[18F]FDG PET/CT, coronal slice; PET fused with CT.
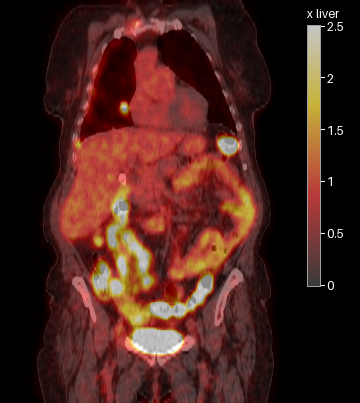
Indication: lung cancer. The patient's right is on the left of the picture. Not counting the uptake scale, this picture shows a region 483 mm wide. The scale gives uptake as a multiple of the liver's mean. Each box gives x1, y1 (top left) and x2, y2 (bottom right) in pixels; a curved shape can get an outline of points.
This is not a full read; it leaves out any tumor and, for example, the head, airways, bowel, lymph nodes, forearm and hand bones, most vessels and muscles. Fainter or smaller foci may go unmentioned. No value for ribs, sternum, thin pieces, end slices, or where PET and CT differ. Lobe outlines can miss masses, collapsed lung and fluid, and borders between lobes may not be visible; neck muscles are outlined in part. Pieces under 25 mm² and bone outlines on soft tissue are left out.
The plane lies in the middle of the trunk.
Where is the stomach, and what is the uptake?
At x1=177 y1=134 x2=205 y2=155; mean uptake 1.0 times the liver's.
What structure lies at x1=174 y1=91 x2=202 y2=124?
Left ventricle, mean uptake 0.6 times the liver's.
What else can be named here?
Right lower lobe: x1=81 y1=119 x2=121 y2=140
Left lower lobe: x1=210 y1=106 x2=235 y2=130
Right upper lobe: x1=95 y1=37 x2=135 y2=90; mean uptake 0.3 times the liver's
Pancreas: x1=132 y1=156 x2=179 y2=208; mean uptake 0.8 times the liver's
Left upper lobe: x1=158 y1=31 x2=225 y2=115; mean uptake 0.2 times the liver's
Right ribs: x1=114 y1=28 x2=121 y2=36 and x1=102 y1=44 x2=105 y2=52 and x1=92 y1=66 x2=96 y2=71 and x1=87 y1=84 x2=91 y2=90 and x1=83 y1=103 x2=87 y2=108 and x1=78 y1=119 x2=82 y2=124 and x1=73 y1=134 x2=76 y2=140 and x1=73 y1=153 x2=75 y2=161
Main pulmonary artery: x1=156 y1=66 x2=174 y2=90; mean uptake 0.9 times the liver's
Myocardium: x1=163 y1=87 x2=208 y2=127; mean uptake 0.5 times the liver's
Right atrium: x1=129 y1=87 x2=155 y2=127; mean uptake 0.8 times the liver's
Left external iliac or femoral vein: x1=187 y1=322 x2=193 y2=330
Right external iliac or femoral artery: x1=117 y1=319 x2=121 y2=324
Liver: x1=59 y1=128 x2=184 y2=236; mean uptake on this slice 1.0 times the whole liver's mean
Portal and splenic vein: x1=129 y1=156 x2=138 y2=171
Left external iliac or femoral artery: x1=191 y1=319 x2=193 y2=324
Right iliopsoas: x1=92 y1=300 x2=111 y2=355; mean uptake 0.5 times the liver's
Aorta: x1=134 y1=47 x2=163 y2=99; mean uptake 0.9 times the liver's
Left pubic bone: outline 185,337 194,337 194,343 188,346 187,349 180,349 175,355 171,355 170,358 163,361 162,365 158,365 158,353 166,353 167,350 176,347 177,344 181,344; mean uptake 1.3 times the liver's
Right pubic bone: outline 126,337 133,344 143,347 147,353 154,353 153,365 150,365 150,362 143,358 142,355 139,355 138,352 127,349 125,346; mean uptake 1.3 times the liver's
Urinary bladder: x1=133 y1=328 x2=178 y2=352; peak above 2.5 times the liver's mean, the top of the scale
Left ribs: x1=174 y1=19 x2=181 y2=30 and x1=190 y1=34 x2=197 y2=40 and x1=207 y1=53 x2=210 y2=58 and x1=215 y1=72 x2=219 y2=80 and x1=223 y1=91 x2=226 y2=99 and x1=229 y1=106 x2=234 y2=115 and x1=236 y1=125 x2=240 y2=130 and x1=238 y1=141 x2=241 y2=149
Right middle lobe: x1=86 y1=87 x2=133 y2=127; mean uptake 0.4 times the liver's
Right gluteus minimus: x1=76 y1=294 x2=84 y2=321
Left gluteus medius: x1=235 y1=287 x2=248 y2=324; mean uptake 0.3 times the liver's
Right external iliac or femoral vein: x1=116 y1=322 x2=121 y2=333
Sternum: x1=131 y1=19 x2=163 y2=33
Right ilium: outline 73,278 82,278 85,284 85,290 94,312 94,321 89,306 84,305 83,297 74,286; mean uptake 0.6 times the liver's
Left iliopsoas: x1=199 y1=287 x2=222 y2=358; mean uptake 0.3 times the liver's
Left ilium: outline 234,269 237,269 239,274 242,275 242,280 238,280 226,294 221,321 219,324 215,324 218,300 229,275; mean uptake 0.5 times the liver's
Left gluteus minimus: x1=225 y1=294 x2=236 y2=327; mean uptake 0.3 times the liver's
Right ventricle: x1=152 y1=103 x2=172 y2=127; mean uptake 0.8 times the liver's
A focus of increased uptake lies in the lower chest or upper abdomen, left of the midline, at x1=218 y1=137 x2=237 y2=152; peak above 2.5 times the liver's mean, the top of the scale. There is a focus of increased uptake in the right lung field, in or next to the right middle lobe (peak above 2.5 times the liver's mean, the top of the scale), at x1=120 y1=103 x2=127 y2=115.
Further areas of uptake in the abdomen or pelvis: x1=150 y1=275 x2=212 y2=318, x1=122 y1=231 x2=150 y2=283, x1=108 y1=197 x2=127 y2=246, x1=93 y1=262 x2=109 y2=290, x1=117 y1=256 x2=127 y2=277 and x1=110 y1=281 x2=122 y2=293; highest among them: peak above 2.5 times the liver's mean, the top of the scale.